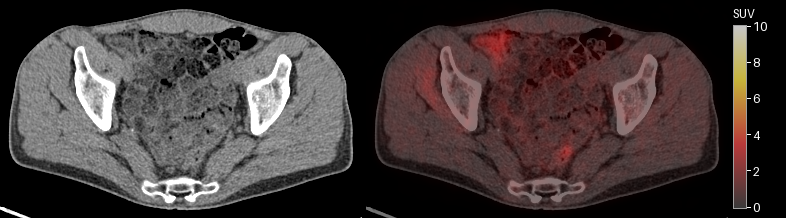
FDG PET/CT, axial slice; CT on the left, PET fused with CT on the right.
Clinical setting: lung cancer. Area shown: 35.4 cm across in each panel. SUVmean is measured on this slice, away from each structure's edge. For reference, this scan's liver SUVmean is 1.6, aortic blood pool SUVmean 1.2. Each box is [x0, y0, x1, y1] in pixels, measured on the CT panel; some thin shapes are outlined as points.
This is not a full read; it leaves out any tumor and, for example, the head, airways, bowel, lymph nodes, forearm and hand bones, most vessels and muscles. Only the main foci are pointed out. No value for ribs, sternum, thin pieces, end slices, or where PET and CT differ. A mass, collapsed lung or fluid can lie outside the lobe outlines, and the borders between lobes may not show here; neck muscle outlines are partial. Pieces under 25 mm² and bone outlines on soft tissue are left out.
Pelvic level.
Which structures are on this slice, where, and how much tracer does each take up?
| Structure | Location | Uptake |
|---|---|---|
| left external iliac artery | [239, 56, 244, 63] | - |
| right external iliac artery | [124, 55, 131, 63] | - |
| left external iliac vein | [230, 59, 241, 81] | - |
| right external iliac vein | [122, 64, 132, 81] | - |
| left gluteus maximus | outline 332,133 335,133 334,151 325,162 269,175 237,191 227,192 222,188 236,170 252,159 269,153 289,152 | SUVmean about 0.6 |
| right gluteus maximus | outline 22,118 29,119 44,132 114,156 137,179 140,191 127,191 112,178 91,169 32,154 25,148 22,138 | SUVmean about 0.6 |
| left gluteus medius | [265, 59, 338, 148] | SUVmean about 0.8 |
| right gluteus medius | [21, 52, 69, 134] and [88, 138, 95, 142] | SUVmean about 0.8 |
| left gluteus minimus | [276, 56, 309, 126] | SUVmean about 1.0 |
| right gluteus minimus | [50, 47, 89, 121] | SUVmean about 1.6 |
| left iliopsoas | [242, 36, 298, 78] | SUVmean about 0.8 |
| right iliopsoas | [70, 32, 121, 80] | SUVmean about 0.8 |
| left ilium | [247, 55, 291, 134] | SUVmean about 0.9 |
| right ilium | [75, 47, 115, 129] | SUVmean about 0.9 |
| sacrum | [142, 178, 218, 202] | SUVmean about 0.6 |